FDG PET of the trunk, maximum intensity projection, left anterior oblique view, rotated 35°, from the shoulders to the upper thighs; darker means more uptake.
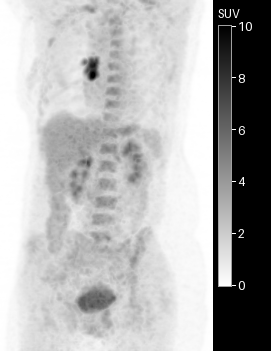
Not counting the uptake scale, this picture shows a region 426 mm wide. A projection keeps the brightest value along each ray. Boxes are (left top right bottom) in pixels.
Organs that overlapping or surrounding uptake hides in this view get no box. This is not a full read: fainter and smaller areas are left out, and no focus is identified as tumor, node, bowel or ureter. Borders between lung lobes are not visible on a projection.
| Structure | Location | Uptake |
|---|---|---|
| liver | (39 112 126 198) | around SUV 3.2 as projected |
| spleen | (127 124 164 165) | around SUV 2.2 as projected |
| left kidney | (113 137 152 197) | SUV up to 6.0 here |
| right kidney | (60 154 97 212) | SUV up to 7.2 here |
| bladder | (74 286 118 314) | SUV up to 6.9 here |
There is a focus of increased uptake in the right lung field, in or next to the lower lobe of the right lung (peak above the display maximum of SUV 10), at (83 56 100 81). A focus of increased uptake lies in the lower neck or upper chest, right of the midline, at (84 5 95 12); SUV up to 4.6 here.